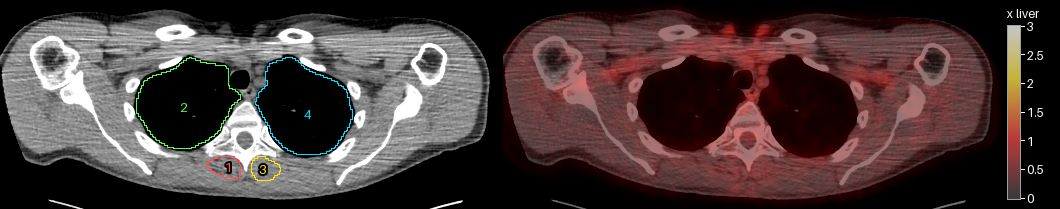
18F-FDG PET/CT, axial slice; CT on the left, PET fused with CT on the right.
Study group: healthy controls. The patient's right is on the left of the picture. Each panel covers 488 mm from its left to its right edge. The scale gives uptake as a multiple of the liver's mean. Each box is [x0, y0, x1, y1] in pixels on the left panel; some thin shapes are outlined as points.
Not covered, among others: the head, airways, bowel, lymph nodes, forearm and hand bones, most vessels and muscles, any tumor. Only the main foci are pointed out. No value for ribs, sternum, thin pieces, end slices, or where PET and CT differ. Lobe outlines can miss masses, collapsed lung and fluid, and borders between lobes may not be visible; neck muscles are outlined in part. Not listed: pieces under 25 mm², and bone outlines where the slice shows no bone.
The slice passes through the chest.
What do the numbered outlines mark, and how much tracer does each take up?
1: right deep back muscles, mean uptake 0.5 times the liver's
2: right upper lobe, mean uptake 0.2 times the liver's
3: left deep back muscles, mean uptake 0.6 times the liver's
4: left upper lobe, mean uptake 0.2 times the liver's
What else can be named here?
Left clavicle: [278, 29, 313, 43]; mean uptake 0.3 times the liver's
Right clavicle: [155, 25, 194, 39]; mean uptake 0.3 times the liver's
Left humerus: [411, 43, 446, 87]; mean uptake 0.2 times the liver's
Right humerus: [30, 36, 78, 89]; mean uptake 0.2 times the liver's
Left scapula: outline 407,85 417,89 421,96 416,113 398,121 384,146 366,163 351,169 338,183 347,168 365,159 383,143; mean uptake 0.4 times the liver's
Right scapula: outline 78,71 82,73 83,85 104,131 128,155 141,160 149,173 104,135 88,110 62,98 60,89; mean uptake 0.5 times the liver's
Vertebrae (parts of two levels): [228, 103, 260, 125] and outline 258,126 260,142 273,150 274,157 260,152 251,157 244,168 236,155 209,155 215,146 231,139 232,130 256,129; mean uptake 0.6 times the liver's
Right ribs: [160, 58, 180, 69] and [126, 79, 139, 92] and [124, 104, 134, 120] and [206, 126, 229, 151] and [137, 132, 177, 155]
Left ribs: [300, 58, 325, 71] and [348, 83, 359, 98] and [354, 112, 364, 128] and [261, 126, 279, 149] and [329, 140, 353, 162]